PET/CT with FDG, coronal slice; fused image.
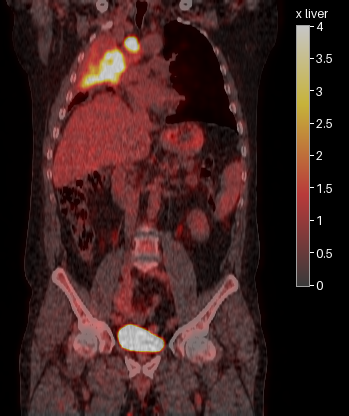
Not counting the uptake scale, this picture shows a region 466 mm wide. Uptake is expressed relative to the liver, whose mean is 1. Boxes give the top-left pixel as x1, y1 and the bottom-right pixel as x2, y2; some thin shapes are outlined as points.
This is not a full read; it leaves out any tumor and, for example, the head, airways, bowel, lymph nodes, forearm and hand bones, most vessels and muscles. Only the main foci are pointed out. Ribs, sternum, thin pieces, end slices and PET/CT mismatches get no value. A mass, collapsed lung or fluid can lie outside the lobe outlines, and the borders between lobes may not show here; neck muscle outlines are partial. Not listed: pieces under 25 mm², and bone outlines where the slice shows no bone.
The plane lies in the middle of the trunk.
On this slice:
Left adrenal gland: x1=168 y1=169 x2=179 y2=184
Urinary bladder: x1=118 y1=325 x2=161 y2=349; peak over 4 x liver, where the scale ends
Left kidney: x1=187 y1=210 x2=209 y2=240
Liver: x1=53 y1=94 x2=156 y2=187; mean uptake on this slice 1.0 times the whole liver's mean
Left lower lobe: x1=166 y1=72 x2=236 y2=127; mean uptake 0.2 times the liver's
Right lower lobe: x1=68 y1=91 x2=87 y2=108
Right middle lobe: outline 100,47 107,47 107,49 102,53 101,58 98,59 96,65 94,65 93,62 87,63 87,71 83,72 78,83 87,59 89,56 93,59 95,53 98,52 and x1=104 y1=81 x2=108 y2=83
Left upper lobe: x1=164 y1=22 x2=220 y2=93; mean uptake 0.2 times the liver's
Pancreas: x1=175 y1=160 x2=194 y2=171; mean uptake 0.6 times the liver's
Spleen: x1=216 y1=160 x2=240 y2=212; mean uptake 0.8 times the liver's
Stomach: x1=160 y1=122 x2=203 y2=155; mean uptake 0.9 times the liver's
Left thyroid lobe: x1=149 y1=0 x2=153 y2=12
Right thyroid lobe: x1=128 y1=0 x2=135 y2=15
Myocardium: x1=165 y1=94 x2=179 y2=112
Left atrium: x1=131 y1=78 x2=168 y2=108; mean uptake 0.8 times the liver's
Right atrium: x1=130 y1=97 x2=143 y2=108; mean uptake 0.7 times the liver's
Aorta: x1=147 y1=175 x2=161 y2=218 and x1=140 y1=34 x2=162 y2=52; mean uptake 0.7 times the liver's
Left iliac artery: x1=161 y1=272 x2=165 y2=281
Left external iliac artery: x1=173 y1=319 x2=176 y2=321
Right iliac artery: x1=117 y1=282 x2=123 y2=296
Right external iliac artery: x1=111 y1=313 x2=114 y2=318
Left iliac vein: x1=150 y1=269 x2=160 y2=277
Left external iliac vein: x1=167 y1=319 x2=173 y2=327
Right iliac vein: x1=121 y1=253 x2=129 y2=281
Right external iliac vein: x1=112 y1=316 x2=119 y2=324
Inferior vena cava: x1=125 y1=188 x2=137 y2=237 and x1=133 y1=109 x2=149 y2=121; mean uptake 0.9 times the liver's
Portal and splenic vein: x1=174 y1=163 x2=179 y2=168
Pulmonary artery: x1=126 y1=59 x2=162 y2=80; mean uptake 0.8 times the liver's
Left gluteus medius: x1=228 y1=294 x2=251 y2=340; mean uptake 0.3 times the liver's
Right gluteus medius: x1=35 y1=291 x2=57 y2=337; mean uptake 0.3 times the liver's
Left gluteus minimus: x1=214 y1=300 x2=229 y2=343; mean uptake 0.3 times the liver's
Right gluteus minimus: x1=56 y1=288 x2=70 y2=327; mean uptake 0.4 times the liver's
Left iliopsoas: x1=163 y1=235 x2=223 y2=324 and x1=204 y1=366 x2=216 y2=384; mean uptake 0.3 times the liver's
Right iliopsoas: x1=70 y1=250 x2=122 y2=321 and x1=68 y1=357 x2=82 y2=374; mean uptake 0.4 times the liver's
Left ilium and acetabulum: outline 228,275 234,275 236,278 236,290 232,290 218,303 217,309 210,319 206,334 195,334 194,337 190,338 187,346 184,347 183,356 175,356 175,353 169,349 169,344 178,328 187,325 188,322 192,322 205,309 207,303 221,290; mean uptake 0.6 times the liver's
Left pubic bone: x1=143 y1=357 x2=160 y2=377; mean uptake 0.7 times the liver's
Right ilium and acetabulum: outline 55,269 63,269 70,287 80,302 83,303 89,315 96,319 97,322 104,322 109,328 116,344 110,352 101,352 94,338 80,331 78,319 73,312 69,297 53,281 52,275; mean uptake 0.8 times the liver's
Right pubic bone: x1=125 y1=357 x2=139 y2=377; mean uptake 0.6 times the liver's
Left clavicle: x1=180 y1=0 x2=190 y2=8
Right clavicle: x1=97 y1=0 x2=107 y2=12
Left femur: x1=185 y1=338 x2=215 y2=362; mean uptake 0.4 times the liver's
Right femur: x1=73 y1=332 x2=96 y2=356; mean uptake 0.5 times the liver's
Vertebrae (parts of three levels): x1=141 y1=225 x2=150 y2=230 and x1=133 y1=238 x2=157 y2=255 and x1=135 y1=263 x2=156 y2=271; mean uptake 1.0 times the liver's
Right ribs: x1=103 y1=22 x2=111 y2=30 and x1=90 y1=34 x2=94 y2=40 and x1=78 y1=53 x2=83 y2=62 and x1=70 y1=75 x2=75 y2=80 and x1=67 y1=94 x2=71 y2=99 and x1=59 y1=109 x2=64 y2=118 and x1=54 y1=128 x2=57 y2=137 and x1=47 y1=150 x2=50 y2=159 and x1=47 y1=172 x2=50 y2=177 and x1=51 y1=194 x2=53 y2=199
Left ribs: x1=177 y1=19 x2=188 y2=24 and x1=201 y1=31 x2=206 y2=37 and x1=213 y1=47 x2=217 y2=55 and x1=220 y1=66 x2=225 y2=74 and x1=224 y1=84 x2=229 y2=93 and x1=229 y1=103 x2=235 y2=112 and x1=237 y1=122 x2=242 y2=133 and x1=242 y1=147 x2=245 y2=155 and x1=242 y1=172 x2=245 y2=180 and x1=238 y1=200 x2=242 y2=205
A focus of increased uptake lies in the chest, right of the midline, next to the aorta, at x1=123 y1=34 x2=139 y2=52; peak over 4 x liver, where the scale ends. Increased uptake in the chest, right of the midline, next to the right middle lobe covers x1=78 y1=44 x2=128 y2=90 (peak over 4 x liver, where the scale ends).